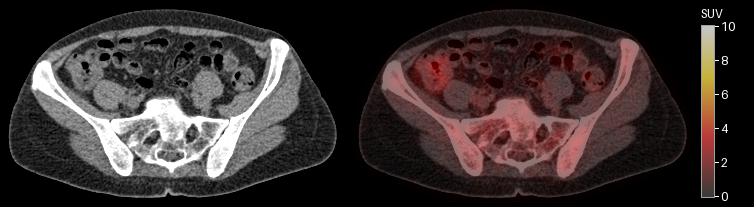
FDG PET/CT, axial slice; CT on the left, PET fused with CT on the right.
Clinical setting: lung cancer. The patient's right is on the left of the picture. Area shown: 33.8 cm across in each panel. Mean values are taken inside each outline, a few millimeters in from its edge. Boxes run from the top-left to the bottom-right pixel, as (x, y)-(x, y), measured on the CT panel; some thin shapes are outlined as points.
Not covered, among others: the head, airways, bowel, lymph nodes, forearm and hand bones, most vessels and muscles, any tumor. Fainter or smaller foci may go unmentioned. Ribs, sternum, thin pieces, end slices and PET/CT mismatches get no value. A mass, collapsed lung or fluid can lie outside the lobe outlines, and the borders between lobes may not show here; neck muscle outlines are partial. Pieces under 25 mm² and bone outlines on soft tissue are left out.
The slice passes through the pelvis.
On this slice:
Right iliac artery: (125, 89)-(135, 99)
Left iliac vein: (194, 95)-(211, 110)
Right iliac vein: (126, 97)-(138, 108)
Left paraspinal muscles: (179, 165)-(202, 176)
Right paraspinal muscles: (136, 163)-(165, 177); mean SUV 0.6
Left gluteus maximus: outline (276, 126) (284, 129) (284, 136) (278, 144) (242, 167) (231, 170) (232, 160) (243, 146); mean SUV 0.5
Right gluteus maximus: (66, 134)-(107, 170); mean SUV 0.5
Left gluteus medius: outline (289, 66) (295, 68) (298, 75) (296, 102) (292, 110) (240, 142) (249, 118) (277, 90); mean SUV 0.8
Right gluteus medius: outline (37, 92) (48, 95) (81, 117) (98, 135) (99, 145) (57, 122) (40, 105) (35, 96); mean SUV 0.7
Left iliacus muscle: outline (268, 63) (267, 79) (255, 99) (236, 113) (226, 113) (225, 106) (232, 98) (259, 84); mean SUV 0.9
Left psoas muscle: (194, 72)-(222, 97); mean SUV 0.7
Right iliopsoas muscle: (62, 81)-(124, 116); mean SUV 0.8
Left iliac bone: outline (273, 38) (279, 38) (288, 46) (275, 87) (244, 121) (221, 173) (209, 176) (206, 171) (209, 152) (225, 133) (228, 121) (252, 105) (265, 87) (271, 67); mean SUV 1.9
Right iliac bone: outline (42, 60) (50, 61) (56, 84) (75, 105) (92, 117) (108, 120) (111, 130) (130, 151) (130, 173) (120, 174) (112, 167) (99, 134) (85, 117) (61, 100) (32, 87) (32, 75); mean SUV 1.7
Sacrum: (111, 98)-(227, 173); mean SUV 1.8